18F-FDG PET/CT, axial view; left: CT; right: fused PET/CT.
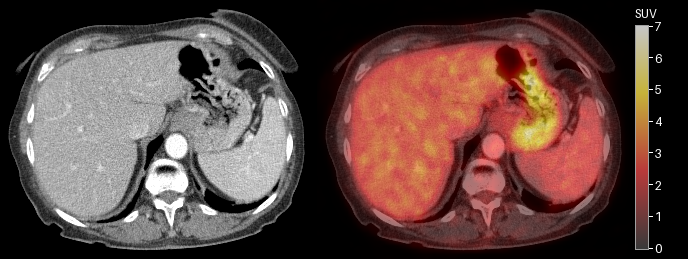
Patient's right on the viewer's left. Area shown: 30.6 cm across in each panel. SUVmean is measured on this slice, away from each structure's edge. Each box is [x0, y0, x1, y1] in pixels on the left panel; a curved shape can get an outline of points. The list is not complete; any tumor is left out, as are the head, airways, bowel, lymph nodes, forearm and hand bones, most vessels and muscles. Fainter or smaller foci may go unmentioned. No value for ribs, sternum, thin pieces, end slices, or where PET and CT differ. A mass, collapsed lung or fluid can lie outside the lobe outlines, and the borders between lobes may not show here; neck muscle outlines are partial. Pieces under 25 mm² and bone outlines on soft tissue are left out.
Level of the lung bases and upper abdomen.
| Structure | Location | Uptake |
|---|---|---|
| liver | [33, 42, 187, 216] | SUVmean 3.0 |
| left lower lobe | [205, 191, 256, 211] and [240, 60, 258, 67] | - |
| right lower lobe | [148, 137, 162, 161] and [111, 189, 139, 219] | - |
| spleen | [197, 97, 284, 201] | SUVmean 2.3, below the liver |
| stomach | [174, 43, 252, 153] | SUVmean 3.5; in or next to it: peak SUV 6.3 in this picture |
| aorta | [165, 134, 187, 158] | SUVmean 2.4, below the liver |
| inferior vena cava | [128, 122, 149, 139] | SUVmean 2.4, below the liver |
| left deep back muscles | [176, 211, 230, 236] | SUVmean 0.8 |
| right deep back muscles | [114, 212, 166, 238] | SUVmean 0.7 |
| vertebrae (parts of two levels) | [159, 160, 170, 164] and [147, 172, 187, 194] and [154, 199, 182, 224] | - |
| right ribs | [37, 63, 52, 81] and [28, 105, 33, 122] and [26, 140, 33, 164] and [57, 209, 86, 227] and [125, 211, 138, 221] | - |
| left ribs | [260, 63, 273, 78] and [279, 100, 287, 114] and [287, 135, 292, 161] and [253, 194, 275, 213] and [199, 205, 213, 214] | - |